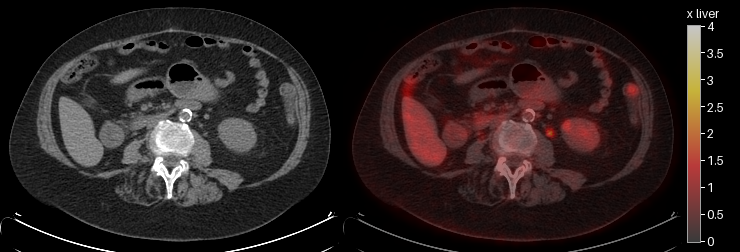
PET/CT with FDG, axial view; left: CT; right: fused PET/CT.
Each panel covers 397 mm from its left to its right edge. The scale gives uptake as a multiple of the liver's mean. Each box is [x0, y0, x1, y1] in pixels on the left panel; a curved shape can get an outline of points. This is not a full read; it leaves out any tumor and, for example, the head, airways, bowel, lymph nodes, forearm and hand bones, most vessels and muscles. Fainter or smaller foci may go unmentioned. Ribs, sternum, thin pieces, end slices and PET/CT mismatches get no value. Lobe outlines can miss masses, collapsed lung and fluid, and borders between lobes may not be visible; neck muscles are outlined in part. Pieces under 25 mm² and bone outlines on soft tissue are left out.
Abdominal level.
Left kidney, [218, 119, 256, 151], mean uptake 0.9 times the liver's. Liver [58, 97, 102, 165] and [113, 70, 140, 82]: mean uptake on this slice 1.0 times the whole liver's mean. Stomach [127, 62, 215, 100]: mean uptake 0.5 times the liver's. Aorta: [179, 108, 192, 120]. The left deep back muscles are at [176, 175, 218, 205], mean uptake 0.3 times the liver's. Right deep back muscles [116, 174, 163, 205]: mean uptake 0.2 times the liver's. The left psoas is at [194, 135, 210, 165], mean uptake 0.3 times the liver's. Right psoas, [124, 140, 141, 164], mean uptake 0.3 times the liver's. The vertebrae (parts of two levels) are at [156, 121, 193, 153] and [151, 157, 161, 170] and [180, 160, 188, 173] and [157, 164, 181, 197].